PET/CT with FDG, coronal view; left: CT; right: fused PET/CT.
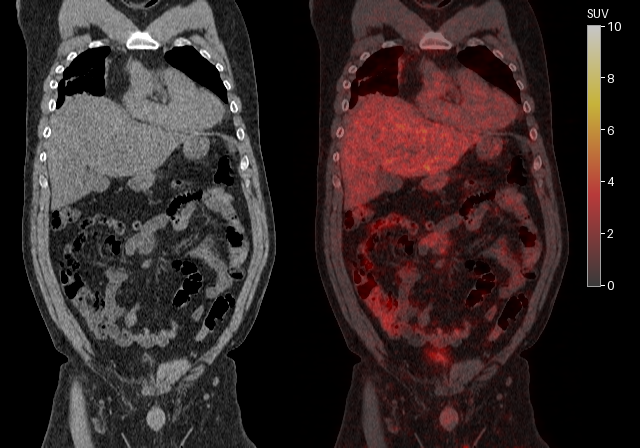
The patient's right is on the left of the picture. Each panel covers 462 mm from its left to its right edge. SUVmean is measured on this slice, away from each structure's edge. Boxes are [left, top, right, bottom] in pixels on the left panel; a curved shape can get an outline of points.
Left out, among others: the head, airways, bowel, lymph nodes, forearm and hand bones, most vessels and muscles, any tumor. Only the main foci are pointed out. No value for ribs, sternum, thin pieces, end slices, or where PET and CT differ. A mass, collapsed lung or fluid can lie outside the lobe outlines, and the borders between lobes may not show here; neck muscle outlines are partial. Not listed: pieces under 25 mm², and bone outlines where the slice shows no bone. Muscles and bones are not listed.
The plane lies in the front part of the trunk.
Outlined structures:
- Gallbladder: [84, 171, 109, 190]; SUVmean about 1.1
- Liver: [47, 96, 189, 209]; SUVmean about 2.7
- Right middle lobe: [56, 77, 103, 106]; SUVmean about 0.8
- Left upper lobe: [165, 47, 226, 102]; SUVmean about 0.5
- Right upper lobe: [63, 47, 108, 78]; SUVmean about 0.6
- Stomach: [183, 135, 209, 158] and [127, 172, 154, 190]; SUVmean about 1.7
- Myocardium: [184, 92, 223, 123]; SUVmean about 1.8
- Right atrium: [123, 88, 151, 119]; SUVmean about 1.9
- Left ventricle: [194, 99, 214, 115]; SUVmean about 1.7
- Right ventricle: [147, 75, 213, 132]; SUVmean about 1.8
- Aorta: [134, 66, 151, 91]
- Portal and splenic vein: [118, 146, 123, 149]
- Pulmonary artery: [164, 73, 168, 76]